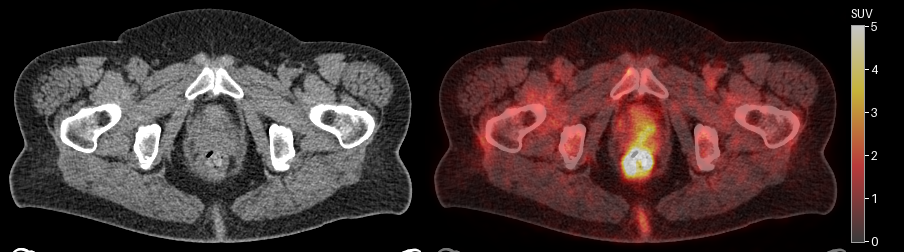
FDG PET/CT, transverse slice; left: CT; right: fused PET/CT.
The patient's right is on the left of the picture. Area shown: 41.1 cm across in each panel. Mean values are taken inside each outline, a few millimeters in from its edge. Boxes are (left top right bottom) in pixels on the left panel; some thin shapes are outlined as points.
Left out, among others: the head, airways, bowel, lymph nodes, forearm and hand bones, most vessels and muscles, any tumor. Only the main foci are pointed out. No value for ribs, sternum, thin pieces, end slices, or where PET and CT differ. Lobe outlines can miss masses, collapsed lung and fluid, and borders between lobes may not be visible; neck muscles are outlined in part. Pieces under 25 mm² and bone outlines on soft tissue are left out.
Pelvis.
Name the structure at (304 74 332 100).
Left iliopsoas muscle, mean SUV 0.9.
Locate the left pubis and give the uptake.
At (215 67 243 100); mean SUV 1.3.
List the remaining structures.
Right femur: (60 103 120 152); mean SUV 1.1
Left gluteus maximus: (236 151 360 220); mean SUV 0.6
Left femur: (310 104 374 148); mean SUV 1.1
Left ischium: (268 124 294 170); mean SUV 1.4
Right ischium: (133 124 160 169); mean SUV 1.6
Right femoral artery: (130 64 134 70)
Right gluteus maximus: (62 153 197 221); mean SUV 0.6
Right iliopsoas muscle: (95 71 126 97); mean SUV 1.0
Right pubis: (185 67 214 100); mean SUV 1.6
There is also increased uptake at (198 146 227 175) (peak above the display maximum of SUV 5).